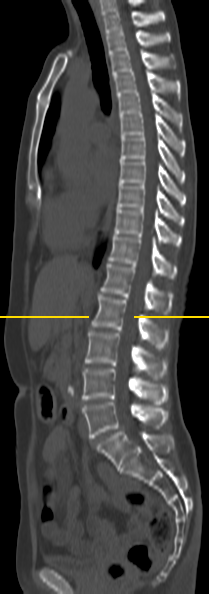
Sagittal CT along the spine; the yellow line, broken over the vertebra, marks the level of the next picture.
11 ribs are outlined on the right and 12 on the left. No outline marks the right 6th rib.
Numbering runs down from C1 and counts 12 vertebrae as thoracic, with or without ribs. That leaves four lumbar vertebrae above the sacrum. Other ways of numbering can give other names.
The line crosses the L1 vertebral body.
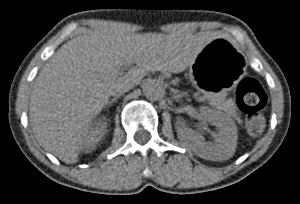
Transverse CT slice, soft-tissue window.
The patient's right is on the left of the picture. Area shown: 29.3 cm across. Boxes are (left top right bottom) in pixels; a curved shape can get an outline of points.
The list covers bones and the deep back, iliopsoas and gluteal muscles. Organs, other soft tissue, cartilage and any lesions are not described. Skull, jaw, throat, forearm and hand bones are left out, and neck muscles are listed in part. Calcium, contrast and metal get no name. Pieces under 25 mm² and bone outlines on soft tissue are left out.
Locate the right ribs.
At (42 49 49 57) and (28 68 36 79) and (22 112 25 125) and (46 154 58 164).
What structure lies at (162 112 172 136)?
Left psoas.
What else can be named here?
Right psoas: (114 121 122 142)
Left ribs: (255 63 261 70) and (267 74 273 85) and (271 114 275 127) and (237 154 247 162)
Right deep back muscles: (77 157 141 187)
Left deep back muscles: (153 152 215 185)
L1 vertebra: outline 137,100 147,101 155,109 156,134 162,141 180,147 181,151 148,147 144,154 141,150 134,150 108,157 127,142 122,111 128,103